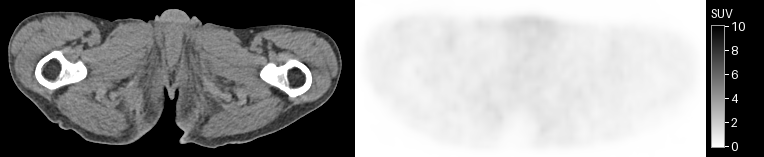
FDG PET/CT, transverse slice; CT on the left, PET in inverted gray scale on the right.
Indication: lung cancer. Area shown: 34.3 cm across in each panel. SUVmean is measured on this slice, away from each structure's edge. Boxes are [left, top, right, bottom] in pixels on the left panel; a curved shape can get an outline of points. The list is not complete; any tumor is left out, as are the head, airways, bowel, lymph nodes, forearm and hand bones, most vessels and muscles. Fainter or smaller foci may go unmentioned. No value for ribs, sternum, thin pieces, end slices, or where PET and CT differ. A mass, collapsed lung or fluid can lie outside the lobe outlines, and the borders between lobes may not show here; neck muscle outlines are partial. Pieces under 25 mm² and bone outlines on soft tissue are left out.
Level of the upper thighs, below the pelvic bones.
Structures:
Left gluteus maximus: [207, 98, 281, 136]; mean SUV 0.6
Right gluteus maximus: [59, 95, 122, 131]; mean SUV 0.6
Left femur: [261, 60, 311, 97]; mean SUV 0.6
Right femur: [35, 51, 86, 89]; mean SUV 0.6